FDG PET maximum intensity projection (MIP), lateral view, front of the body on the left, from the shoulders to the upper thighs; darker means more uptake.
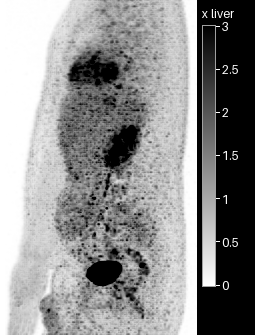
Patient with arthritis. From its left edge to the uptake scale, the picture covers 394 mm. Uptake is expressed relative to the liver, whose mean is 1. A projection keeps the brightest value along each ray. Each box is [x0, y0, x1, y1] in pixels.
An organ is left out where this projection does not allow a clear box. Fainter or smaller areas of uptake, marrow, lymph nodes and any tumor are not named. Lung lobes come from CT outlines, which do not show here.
Heart [63, 39, 133, 99]: peak above 3 times the liver's mean, the top of the scale. The urinary bladder is at [84, 247, 127, 291], peak above 3 times the liver's mean, the top of the scale. The kidney region is at [93, 116, 143, 176], peak above 3 times the liver's mean, the top of the scale.
There is a focus of increased uptake at the level of the lower chest or upper abdomen (peak above 3 times the liver's mean, the top of the scale), at [113, 84, 123, 89]. Focal uptake at the level of the region below the hip bones, at [133, 306, 144, 319]: peak uptake 2.9 times the liver's mean. Focal uptake at the level of the abdomen, at [115, 169, 120, 179]: peak uptake 2.8 times the liver's mean. There is a focus of increased uptake at the level of the lower neck or upper chest (peak uptake 2.1 times the liver's mean), at [100, 9, 106, 14]. Focal uptake at the level of the chest, at [105, 21, 117, 30]: peak uptake 2.1 times the liver's mean.
Further increased uptake at [131, 251, 149, 275], [122, 286, 138, 301], [112, 290, 122, 300] and [124, 247, 134, 255] (highest among them: peak above 3 times the liver's mean, the top of the scale) lies outside the named organs, though on this projection it may overlap them. There is also increased uptake at [102, 172, 111, 197] and [103, 222, 110, 232] on this projection (highest among them: peak above 3 times the liver's mean, the top of the scale).